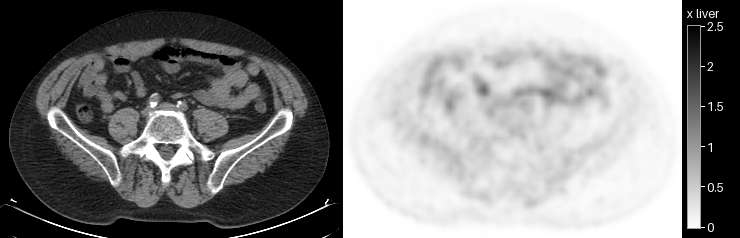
18F-FDG PET/CT, axial view; left: CT; right: PET, darker meaning more uptake.
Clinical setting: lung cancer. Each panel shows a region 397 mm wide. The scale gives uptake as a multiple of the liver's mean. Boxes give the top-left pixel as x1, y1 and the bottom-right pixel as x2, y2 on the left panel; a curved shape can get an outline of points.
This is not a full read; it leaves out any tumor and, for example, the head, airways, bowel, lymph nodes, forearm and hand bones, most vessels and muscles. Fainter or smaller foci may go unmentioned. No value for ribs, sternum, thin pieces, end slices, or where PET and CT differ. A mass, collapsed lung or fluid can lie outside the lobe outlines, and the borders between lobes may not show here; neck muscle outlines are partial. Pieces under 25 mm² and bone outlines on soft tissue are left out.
Pelvic level.
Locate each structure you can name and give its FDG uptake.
Anatomy and uptake:
- Left common iliac artery: x1=176 y1=101 x2=187 y2=110
- Right iliac artery: x1=148 y1=94 x2=159 y2=106
- Left common iliac vein: x1=159 y1=103 x2=177 y2=111
- Right common iliac vein: x1=141 y1=107 x2=151 y2=116
- Left deep back muscles: x1=172 y1=169 x2=206 y2=206; mean uptake 0.3 times the liver's
- Right deep back muscles: x1=123 y1=162 x2=160 y2=204; mean uptake 0.3 times the liver's
- Left gluteus medius: x1=228 y1=136 x2=285 y2=183; mean uptake 0.2 times the liver's
- Right gluteus medius: outline 52,133 61,135 87,154 100,167 102,177 92,176 77,165 58,147; mean uptake 0.3 times the liver's
- Left psoas: x1=193 y1=109 x2=225 y2=138; mean uptake 0.3 times the liver's
- Left iliopsoas: x1=224 y1=139 x2=243 y2=148
- Right psoas: x1=109 y1=109 x2=138 y2=139; mean uptake 0.4 times the liver's
- Right iliacus: x1=84 y1=133 x2=105 y2=144
- Left ilium: outline 283,109 291,113 288,129 238,160 227,173 221,188 213,193 207,183 218,157 223,152 254,140; mean uptake 0.4 times the liver's
- Right ilium: outline 53,107 59,109 83,137 113,154 120,174 117,185 111,183 104,169 93,157 50,125 48,113; mean uptake 0.5 times the liver's
- Sacrum: x1=203 y1=151 x2=213 y2=160
- Vertebra: outline 159,111 180,114 191,136 205,149 202,153 188,147 184,153 189,163 173,166 166,182 162,180 160,167 145,152 126,154 122,151 124,146 141,136 152,114; mean uptake 0.5 times the liver's